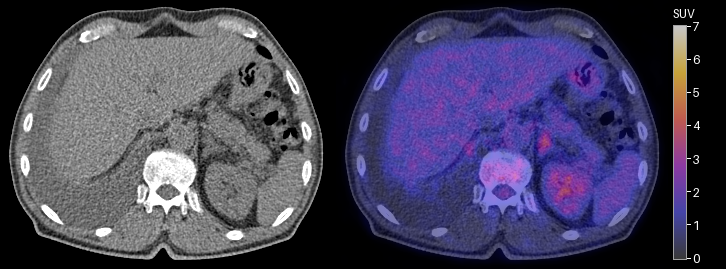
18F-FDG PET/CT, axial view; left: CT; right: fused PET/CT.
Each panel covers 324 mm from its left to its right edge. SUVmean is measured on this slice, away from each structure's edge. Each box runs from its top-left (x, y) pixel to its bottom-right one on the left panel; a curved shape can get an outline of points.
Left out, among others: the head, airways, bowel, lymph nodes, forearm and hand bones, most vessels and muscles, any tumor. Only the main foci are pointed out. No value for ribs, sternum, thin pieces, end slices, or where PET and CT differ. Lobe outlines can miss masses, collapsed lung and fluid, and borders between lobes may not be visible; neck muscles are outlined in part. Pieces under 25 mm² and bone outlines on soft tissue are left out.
Abdomen.
Left adrenal gland at (203, 134) to (218, 156). Left kidney, (206, 162) to (255, 218), SUVmean 2.4, above the liver. Liver, (46, 33) to (251, 184), SUVmean 1.7. Left lower lobe at (261, 48) to (269, 55). Pancreas outline (210, 102) (217, 103) (226, 114) (238, 120) (249, 136) (265, 146) (268, 158) (258, 162) (245, 145) (235, 144) (213, 132) (210, 128): SUVmean 1.7, similar to the liver. Spleen (256, 151) to (303, 222): SUVmean 1.8, similar to the liver. Stomach, (229, 56) to (271, 110), SUVmean 1.9, similar to the liver. Aorta (167, 125) to (194, 148): SUVmean 1.6, similar to the liver. Inferior vena cava: (141, 117) to (158, 127). Left deep back muscles (170, 211) to (223, 247): SUVmean 0.8. Right deep back muscles, (113, 210) to (162, 244), SUVmean 0.7. Vertebra (143, 153) to (195, 213): SUVmean 2.3. Right ribs at (38, 68) to (51, 88) and (24, 113) to (32, 130) and (21, 156) to (28, 175) and (137, 184) to (146, 201) and (41, 205) to (61, 223) and (96, 228) to (111, 235). The left ribs are at (286, 71) to (297, 92) and (301, 122) to (309, 139) and (303, 160) to (311, 184) and (188, 191) to (202, 212) and (273, 208) to (292, 224) and (226, 231) to (242, 239).